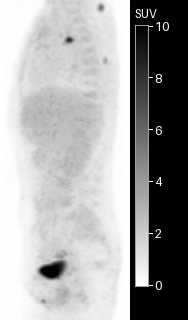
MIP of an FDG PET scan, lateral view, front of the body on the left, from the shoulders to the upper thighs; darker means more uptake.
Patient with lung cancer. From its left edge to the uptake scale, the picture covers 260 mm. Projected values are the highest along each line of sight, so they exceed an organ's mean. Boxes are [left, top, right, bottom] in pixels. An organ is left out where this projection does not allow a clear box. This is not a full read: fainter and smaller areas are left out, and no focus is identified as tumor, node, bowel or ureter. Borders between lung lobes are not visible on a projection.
| Structure | Location | Uptake |
|---|---|---|
| liver | [16, 87, 101, 158] | projected value about SUV 2.5 |
| urinary bladder | [35, 257, 70, 281] | peak above SUV 10, the top of the scale |
A focus of increased uptake lies at the level of the chest, at [63, 35, 75, 44]; peak SUV 8.5 in this picture. Focal uptake at the level of the lower neck or upper chest, at [97, 4, 103, 12]: peak SUV 5.6 in this picture.